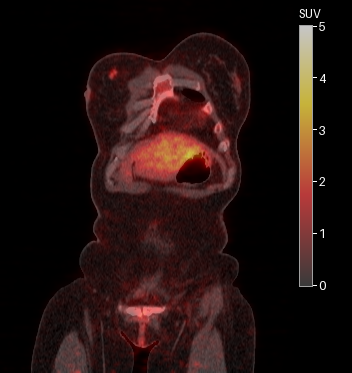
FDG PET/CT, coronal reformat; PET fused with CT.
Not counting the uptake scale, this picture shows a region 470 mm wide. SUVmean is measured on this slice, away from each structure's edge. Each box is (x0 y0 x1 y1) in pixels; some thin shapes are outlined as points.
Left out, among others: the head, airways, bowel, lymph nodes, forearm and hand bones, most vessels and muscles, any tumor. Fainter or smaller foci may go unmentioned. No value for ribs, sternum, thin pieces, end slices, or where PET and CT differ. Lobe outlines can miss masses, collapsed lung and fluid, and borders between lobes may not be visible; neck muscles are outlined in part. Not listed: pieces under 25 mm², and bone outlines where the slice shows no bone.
The plane lies in the front part of the trunk.
[{"structure": "liver", "location": "(118 133 204 181)", "uptake": "mean SUV 2.1"}, {"structure": "upper lobe of the left lung", "location": "(185 92 202 100)"}, {"structure": "stomach with its contents", "location": "(174 150 211 185)", "uptake": "mean SUV 0.9, below the liver"}, {"structure": "left iliopsoas muscle", "location": "(201 294 211 314)"}, {"structure": "left pubic bone near the pubic tubercle", "location": "(143 306 162 316)"}, {"structure": "right pubic bone near the pubic tubercle", "location": "(126 307 139 314)"}, {"structure": "sternum", "location": "(153 73 172 117)"}, {"structure": "left ribs", "location": "(204 103 210 111) and (213 122 220 130) and (220 141 228 149)"}]